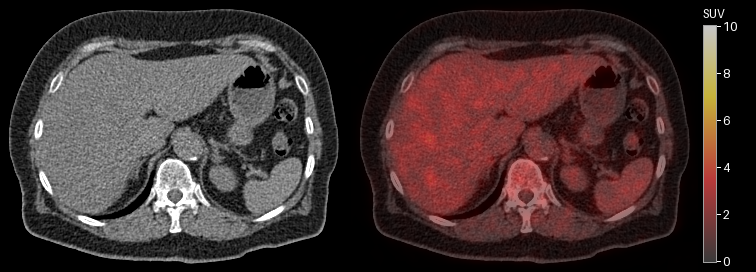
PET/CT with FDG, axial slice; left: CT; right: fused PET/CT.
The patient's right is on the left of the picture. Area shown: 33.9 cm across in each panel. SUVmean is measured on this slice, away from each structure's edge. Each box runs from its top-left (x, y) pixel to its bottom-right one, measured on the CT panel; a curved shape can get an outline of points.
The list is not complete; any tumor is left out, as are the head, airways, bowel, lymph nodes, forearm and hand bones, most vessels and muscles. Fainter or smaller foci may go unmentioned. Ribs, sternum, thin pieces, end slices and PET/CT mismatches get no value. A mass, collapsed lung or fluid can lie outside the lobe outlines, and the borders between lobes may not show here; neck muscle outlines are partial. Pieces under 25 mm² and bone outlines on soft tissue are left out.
The slice passes through the abdomen.
Left adrenal gland: (213, 147) to (221, 162). Right adrenal gland: (131, 158) to (146, 179). Left kidney: (210, 166) to (236, 191). Liver, (42, 50) to (253, 213), SUVmean 2.3. The right lower lobe is at (108, 181) to (152, 217). Spleen (243, 158) to (301, 213): SUVmean 1.9. Stomach (227, 63) to (275, 145): SUVmean 1.1. Aorta (173, 132) to (202, 159): SUVmean 1.7. Inferior vena cava, (134, 135) to (162, 154), SUVmean 2.0. Portal and splenic vein at (250, 166) to (266, 176) and (140, 103) to (150, 112) and (239, 153) to (246, 159). The left deep back muscles are at (180, 209) to (241, 237), SUVmean 1.3. Right deep back muscles (111, 210) to (169, 239): SUVmean 1.1. The vertebrae (parts of two levels) are at (153, 160) to (198, 213) and (168, 207) to (182, 231), SUVmean 2.6. Right ribs at (51, 72) to (62, 91) and (36, 120) to (41, 137) and (39, 170) to (50, 192) and (149, 190) to (155, 199) and (77, 215) to (102, 225). The left ribs are at (296, 75) to (307, 92) and (307, 117) to (312, 132) and (307, 155) to (313, 176) and (194, 186) to (209, 205) and (256, 206) to (283, 220).